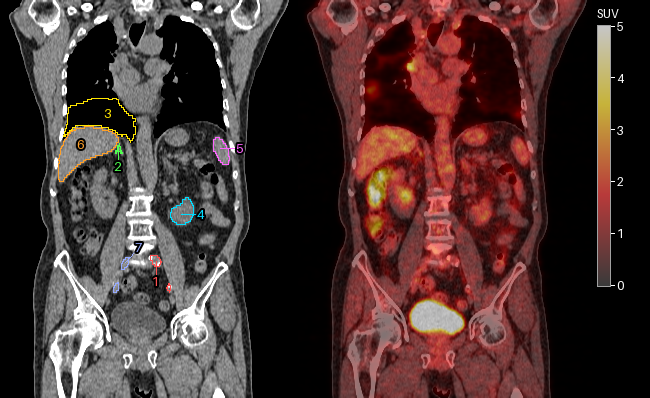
PET/CT with FDG, coronal reformat; CT on the left, PET fused with CT on the right.
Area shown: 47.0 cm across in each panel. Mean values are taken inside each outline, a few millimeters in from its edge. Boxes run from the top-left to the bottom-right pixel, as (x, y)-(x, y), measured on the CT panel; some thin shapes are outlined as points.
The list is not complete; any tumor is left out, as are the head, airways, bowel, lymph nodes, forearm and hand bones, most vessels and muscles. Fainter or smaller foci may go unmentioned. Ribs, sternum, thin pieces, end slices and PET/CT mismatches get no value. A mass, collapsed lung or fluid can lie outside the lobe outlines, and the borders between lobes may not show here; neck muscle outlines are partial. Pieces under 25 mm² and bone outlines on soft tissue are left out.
The plane lies in the middle of the trunk.
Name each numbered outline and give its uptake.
1: left iliac artery, mean SUV 1.6, below the liver
2: right adrenal
3: lower lobe of the right lung, mean SUV 0.5, well below the liver
4: left kidney, mean SUV 1.8, below the liver
5: spleen, mean SUV 1.8, below the liver
6: liver, mean SUV 2.3
7: right iliac vein
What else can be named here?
Left adrenal: (162, 156)-(177, 172)
Bladder: (111, 302)-(165, 333); peak above the display maximum of SUV 5
Right kidney: (89, 167)-(116, 219); mean SUV 1.7, below the liver
Lower lobe of the left lung: (154, 86)-(224, 136); mean SUV 0.6, well below the liver
Middle lobe of the right lung: (67, 73)-(116, 106); mean SUV 0.6, well below the liver
Upper lobe of the left lung: (156, 17)-(221, 97); mean SUV 0.5, well below the liver
Upper lobe of the right lung: (67, 23)-(116, 78); mean SUV 0.6, well below the liver
Pancreas: (176, 152)-(192, 164); mean SUV 1.4, below the liver
Stomach with its contents: (164, 128)-(188, 145); mean SUV 1.9, below the liver
Left atrium: (122, 84)-(154, 112); mean SUV 1.7, below the liver
Aorta: (136, 118)-(156, 185) and (139, 36)-(162, 53); mean SUV 1.8, below the liver
Right iliac artery: (113, 270)-(120, 284)
Left external iliac vein: (168, 293)-(174, 303)
Left iliac vein: (145, 263)-(149, 267)
Portal or splenic vein: (174, 154)-(177, 157)
Pulmonary artery: (119, 69)-(138, 83) and (145, 60)-(165, 74); mean SUV 1.7, below the liver
Left gluteus medius: (221, 276)-(234, 316); mean SUV 0.8
Right gluteus medius: (45, 267)-(64, 331); mean SUV 1.0
Left gluteus minimus: (209, 282)-(223, 324); mean SUV 0.8
Right gluteus minimus: (59, 276)-(76, 328); mean SUV 1.0
Left iliopsoas muscle: outline (158, 222) (162, 223) (174, 240) (181, 257) (186, 287) (202, 282) (214, 268) (210, 281) (205, 283) (187, 307) (182, 307) (181, 309) (178, 309) (176, 305) (171, 285) (164, 269) (159, 247) and (199, 334)-(215, 365); mean SUV 0.9
Right iliopsoas muscle: outline (121, 205) (125, 207) (123, 210) (125, 222) (123, 251) (118, 269) (109, 283) (102, 301) (96, 301) (76, 279) (74, 272) (78, 276) (88, 276) (94, 282) (101, 281) (101, 252); mean SUV 0.8
Left iliac bone and acetabulum: outline (220, 261) (225, 263) (226, 269) (212, 283) (212, 288) (203, 304) (202, 318) (198, 320) (193, 318) (182, 328) (178, 326) (175, 330) (175, 337) (172, 339) (170, 323) (173, 317) (193, 303) (194, 298) (201, 289) (211, 281) (213, 272); mean SUV 0.9
Left pubis: (148, 349)-(155, 367); mean SUV 1.4
Right iliac bone and acetabulum: outline (62, 250) (67, 252) (67, 264) (75, 279) (102, 310) (107, 323) (109, 341) (105, 337) (105, 332) (101, 333) (101, 330) (92, 322) (86, 322) (85, 320) (78, 322) (74, 318) (74, 310) (78, 305) (75, 289) (66, 272) (58, 264) (54, 264) (58, 253); mean SUV 0.9
Right ischiopubic ramus: (123, 353)-(130, 367)
Left clavicle: (191, 2)-(201, 10)
Right clavicle: (81, 4)-(91, 10)
Left femur: (181, 319)-(207, 346) and (212, 387)-(223, 397); mean SUV 0.5
Right femur: (50, 317)-(102, 397); mean SUV 0.6
Left humerus: (231, 0)-(259, 29); mean SUV 0.6
Right humerus: (28, 0)-(59, 27); mean SUV 0.5
Left scapula: (215, 6)-(220, 12)
Right scapula: (43, 23)-(58, 35) and (67, 6)-(75, 14)
Vertebrae (parts of five levels): (131, 0)-(152, 10) and (136, 188)-(142, 190) and (126, 197)-(151, 215) and (128, 220)-(154, 237) and (130, 244)-(152, 254) and (131, 261)-(137, 262); mean SUV 1.6
Right ribs: (94, 15)-(106, 23) and (77, 28)-(85, 35) and (70, 39)-(74, 46) and (64, 54)-(67, 61) and (62, 69)-(66, 78) and (62, 86)-(66, 95) and (63, 105)-(66, 115) and (59, 128)-(63, 140) and (54, 158)-(56, 166) and (50, 188)-(55, 194)
Left ribs: (180, 17)-(192, 22) and (202, 28)-(210, 35) and (213, 43)-(216, 50) and (216, 58)-(221, 67) and (221, 79)-(225, 87) and (223, 99)-(228, 110) and (224, 116)-(228, 127) and (229, 141)-(233, 151) and (233, 171)-(236, 177)
A focus of increased uptake lies in the chest, right of the midline, next to the upper lobe of the right lung, at (109, 64)-(115, 68); SUV up to 4.2 here.
There is also increased uptake at (71, 182)-(83, 204) and (79, 173)-(84, 181) (brightest of these: peak above the display maximum of SUV 5).